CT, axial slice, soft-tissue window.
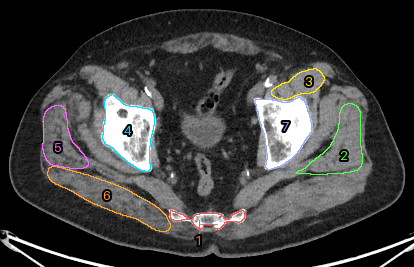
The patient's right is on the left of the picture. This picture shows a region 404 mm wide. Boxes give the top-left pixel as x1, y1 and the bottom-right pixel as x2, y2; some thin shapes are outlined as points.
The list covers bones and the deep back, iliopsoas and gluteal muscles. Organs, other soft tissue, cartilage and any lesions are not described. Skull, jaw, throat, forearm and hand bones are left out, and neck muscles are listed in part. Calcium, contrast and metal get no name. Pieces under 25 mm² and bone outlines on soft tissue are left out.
Pelvis.
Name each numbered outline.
1: sacrum
2: left gluteus medius
3: left iliopsoas muscle
4: right iliac bone and acetabulum
5: right gluteus medius
6: right gluteus maximus
7: left iliac bone and acetabulum
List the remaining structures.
Left gluteus maximus: x1=244 y1=171 x2=365 y2=233
Left gluteus minimus: outline 327,98 335,101 330,131 309,156 296,163 317,126 322,104
Right gluteus minimus: outline 79,99 86,104 91,128 123,165 99,158 80,138 73,122 73,110
Right iliopsoas muscle: x1=92 y1=71 x2=147 y2=107